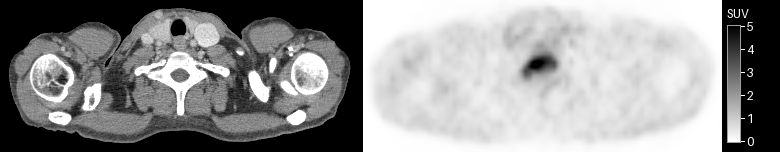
PET/CT with FDG, transverse slice; left: CT; right: PET, darker meaning more uptake.
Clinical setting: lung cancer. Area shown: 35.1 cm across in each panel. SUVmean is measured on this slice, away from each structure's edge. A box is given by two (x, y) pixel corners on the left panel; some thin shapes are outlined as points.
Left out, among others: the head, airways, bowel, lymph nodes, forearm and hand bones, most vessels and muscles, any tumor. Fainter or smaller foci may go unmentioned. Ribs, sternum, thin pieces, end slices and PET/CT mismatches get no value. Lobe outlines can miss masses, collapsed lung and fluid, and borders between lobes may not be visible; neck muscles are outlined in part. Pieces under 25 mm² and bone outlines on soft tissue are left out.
The slice passes through the thoracic inlet.
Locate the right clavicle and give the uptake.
At (83, 84)-(101, 109); SUVmean 0.8.
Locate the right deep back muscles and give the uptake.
At (148, 85)-(173, 110); SUVmean 0.6.
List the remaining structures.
Left thyroid lobe: (185, 20)-(195, 32) and (169, 20)-(171, 41)
Right rib: (136, 60)-(164, 74)
Left deep back muscles: (187, 87)-(209, 112); SUVmean 0.5
Right scapula: (49, 111)-(70, 124)
Vertebra: outline (187, 58) (192, 59) (193, 66) (204, 71) (206, 77) (187, 88) (182, 99) (182, 114) (177, 114) (176, 91) (169, 84) (148, 77) (147, 73) (161, 70) (170, 59) (181, 61)
Right thyroid lobe: (150, 20)-(168, 42); SUVmean 1.2
Left humerus: (289, 53)-(327, 96); SUVmean 0.3
Left scapula: (276, 79)-(298, 95) and (287, 110)-(305, 124) and (269, 59)-(275, 73)
Right humerus: (30, 54)-(73, 102); SUVmean 0.7
Left clavicle: (249, 73)-(270, 101)
Left rib: (205, 65)-(228, 75)
There is a focus of increased uptake at the edge of the spine (peak above SUV 5, the top of the scale), at (160, 53)-(190, 73). At the edge of a vertebra, degenerative change or muscle can take up FDG; infection, inflammation or a tumor can look the same.